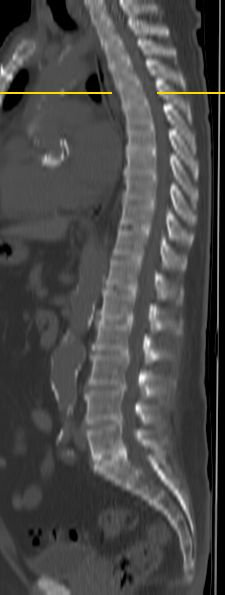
The yellow line on this side view shows where the following axial slice lies.
The line crosses the T5 vertebral body.
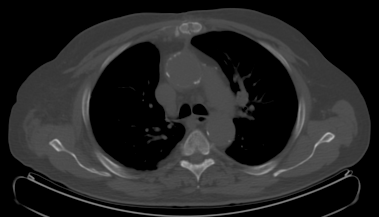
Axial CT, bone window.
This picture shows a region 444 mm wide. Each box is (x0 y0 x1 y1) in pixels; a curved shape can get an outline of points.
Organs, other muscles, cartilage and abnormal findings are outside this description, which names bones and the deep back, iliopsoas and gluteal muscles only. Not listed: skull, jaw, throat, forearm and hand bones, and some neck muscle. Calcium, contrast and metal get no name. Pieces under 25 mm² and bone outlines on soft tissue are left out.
| Structure | Location |
|---|---|
| T5 vertebra | (183 130 209 155) and outline 209,159 213,160 213,163 201,172 198,179 189,169 180,164 181,161 185,161 193,165 199,165 |
| left 3rd rib | (263 44 290 69) |
| left 4th rib | (295 102 304 138) |
| left 5th rib | outline 212,143 232,161 253,167 272,161 274,166 261,174 246,173 229,167 211,150 |
| right 3rd rib | (101 45 127 69) |
| right 4th rib | (82 89 89 124) |
| right 5th rib | outline 98,154 123,169 125,168 135,176 128,178 114,173 101,162 |
| sternum | (177 22 202 34) |
| left scapula | outline 327,132 332,133 333,138 330,141 319,143 309,158 298,165 273,175 280,169 287,169 306,159 311,154 317,141 |
| right scapula | outline 53,139 58,139 84,166 99,172 108,172 110,175 99,174 84,168 67,151 56,150 50,144 |
| left deep back muscles | (202 167 231 186) |
| right deep back muscles | (162 170 193 187) |